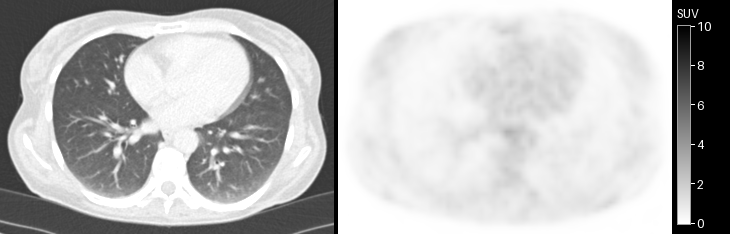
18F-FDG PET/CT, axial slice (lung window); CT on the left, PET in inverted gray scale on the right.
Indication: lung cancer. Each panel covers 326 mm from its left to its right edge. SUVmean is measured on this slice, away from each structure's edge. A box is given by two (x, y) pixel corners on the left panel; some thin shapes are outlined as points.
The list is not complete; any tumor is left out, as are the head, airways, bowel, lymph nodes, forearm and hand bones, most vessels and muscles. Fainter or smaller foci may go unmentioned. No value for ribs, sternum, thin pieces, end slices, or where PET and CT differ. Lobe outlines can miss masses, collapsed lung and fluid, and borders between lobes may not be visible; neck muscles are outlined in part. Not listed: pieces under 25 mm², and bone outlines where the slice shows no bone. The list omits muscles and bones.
Chest.
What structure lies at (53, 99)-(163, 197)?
Lower lobe of the right lung, mean SUV 0.6.
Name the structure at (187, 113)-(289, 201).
Lower lobe of the left lung, mean SUV 0.7.
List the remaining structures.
Heart muscle: outline (218, 41) (234, 42) (241, 48) (248, 61) (248, 81) (232, 106) (213, 114) (209, 108) (228, 98) (238, 84) (241, 74) (238, 58) (229, 49) (219, 49) (197, 75) (181, 75) (204, 48); mean SUV 1.2
Aorta: (173, 128)-(197, 152); mean SUV 1.7
Right atrium: (122, 56)-(164, 104); mean SUV 1.4
Right ventricle: (150, 35)-(218, 75); mean SUV 1.4
Upper lobe of the left lung: (229, 35)-(291, 117); mean SUV 0.4
Middle lobe of the right lung: (53, 33)-(151, 110); mean SUV 0.4
Left ventricle: (179, 50)-(240, 107); mean SUV 1.5
Left atrium: (155, 93)-(208, 126); mean SUV 1.4